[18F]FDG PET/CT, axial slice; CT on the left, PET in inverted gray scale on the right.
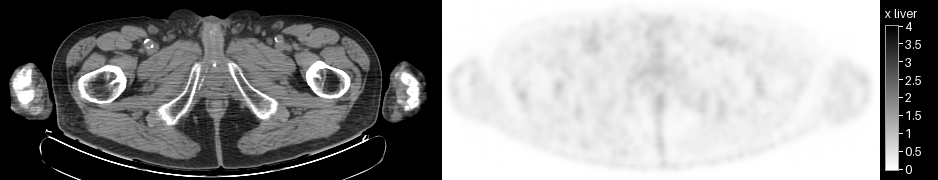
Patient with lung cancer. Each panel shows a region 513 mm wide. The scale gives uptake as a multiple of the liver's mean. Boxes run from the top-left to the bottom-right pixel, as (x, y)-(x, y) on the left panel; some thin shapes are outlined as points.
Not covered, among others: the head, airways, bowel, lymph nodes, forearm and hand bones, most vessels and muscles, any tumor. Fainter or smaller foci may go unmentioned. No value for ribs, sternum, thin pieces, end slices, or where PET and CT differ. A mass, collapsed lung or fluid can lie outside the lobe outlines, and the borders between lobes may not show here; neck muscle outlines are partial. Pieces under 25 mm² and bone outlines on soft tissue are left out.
Pelvis.
The left gluteus maximus is at (240, 107)-(344, 153), mean uptake 0.3 times the liver's. The right gluteus maximus is at (85, 109)-(197, 157), mean uptake 0.3 times the liver's. Left iliopsoas, (297, 50)-(314, 65), mean uptake 0.3 times the liver's. Right iliopsoas, (116, 55)-(135, 70), mean uptake 0.4 times the liver's. Left inferior pubic (ischiopubic) ramus and ischium outline (228, 62) (238, 67) (254, 89) (277, 103) (275, 112) (268, 118) (260, 118) (248, 105) (228, 70): mean uptake 0.5 times the liver's. Right inferior pubic (ischiopubic) ramus and ischium outline (196, 64) (200, 65) (200, 71) (191, 101) (177, 121) (167, 125) (159, 119) (157, 111) (184, 90): mean uptake 0.4 times the liver's. The left femur is at (306, 61)-(350, 98), mean uptake 0.3 times the liver's. The right femur is at (77, 65)-(125, 104), mean uptake 0.3 times the liver's.